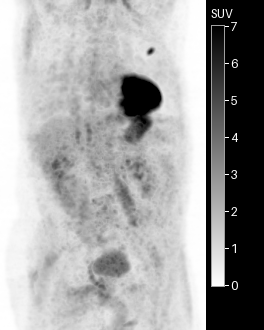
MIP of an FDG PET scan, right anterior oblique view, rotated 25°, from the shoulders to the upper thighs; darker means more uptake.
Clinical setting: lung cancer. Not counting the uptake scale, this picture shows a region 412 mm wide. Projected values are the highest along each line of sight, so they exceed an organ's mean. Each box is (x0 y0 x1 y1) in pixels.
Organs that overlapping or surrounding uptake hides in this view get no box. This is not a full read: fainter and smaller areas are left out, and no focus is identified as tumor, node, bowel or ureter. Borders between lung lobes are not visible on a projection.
From top to bottom:
Heart: (83 70 164 120); peak above the display maximum of SUV 7
Liver: (33 110 135 192); around SUV 2.5 as projected
Stomach with its contents: (103 110 157 152); peak above the display maximum of SUV 7
Left kidney: (116 151 161 203); SUV up to 4.9 here
Right kidney: (47 149 79 203); SUV up to 4.8 here
Bladder: (90 248 131 284); SUV up to 4.8 here
There is a focus of increased uptake in the left lung field, in or next to the upper lobe of the left lung (SUV up to 6.5 here), at (147 47 154 55). Focal uptake over the left iliopsoas muscle, at (118 188 127 197): SUV up to 4.5 here. Focal uptake over the left iliopsoas muscle, at (123 194 131 203): SUV up to 4.4 here. There is a focus of increased uptake in the lower neck, left of the midline (SUV up to 3.9 here), at (121 0 131 11). Focal uptake in the lower neck, right of the midline, at (84 0 91 9): SUV up to 3.2 here. A focus of increased uptake lies in the lower neck, near the midline, at (104 0 117 5); SUV up to 3.2 here.